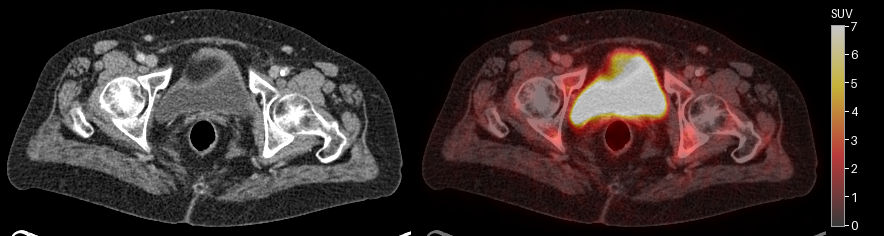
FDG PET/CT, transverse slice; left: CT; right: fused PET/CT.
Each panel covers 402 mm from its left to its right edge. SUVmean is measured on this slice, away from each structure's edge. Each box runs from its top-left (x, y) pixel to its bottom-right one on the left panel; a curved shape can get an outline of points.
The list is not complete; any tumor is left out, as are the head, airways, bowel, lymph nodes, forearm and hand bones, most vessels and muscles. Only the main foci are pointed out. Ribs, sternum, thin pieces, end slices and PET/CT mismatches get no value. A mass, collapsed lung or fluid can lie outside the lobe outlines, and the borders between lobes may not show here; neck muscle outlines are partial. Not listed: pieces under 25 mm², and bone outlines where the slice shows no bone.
Pelvis.
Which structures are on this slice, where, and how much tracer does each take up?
| Structure | Location | Uptake |
|---|---|---|
| urinary bladder | (158, 53) to (250, 116) | peak over SUV 7, where the scale ends |
| left femoral artery | (280, 67) to (290, 74) | - |
| right femoral artery | (137, 54) to (143, 62) | - |
| left femoral vein | (269, 66) to (279, 77) | - |
| right femoral vein | (144, 55) to (157, 66) | - |
| left gluteus maximus | outline (358, 150) (373, 164) (368, 176) (300, 183) (253, 199) (229, 200) (224, 196) (227, 186) (235, 181) (266, 170) (333, 166) (347, 161) | SUVmean about 0.7 |
| right gluteus maximus | outline (46, 130) (56, 130) (75, 143) (113, 150) (134, 158) (165, 175) (170, 188) (165, 193) (152, 193) (100, 169) (38, 157) (37, 143) | SUVmean about 0.7 |
| right gluteus medius | (58, 95) to (73, 125) | - |
| left iliopsoas | (289, 70) to (327, 109) | SUVmean about 0.8 |
| right iliopsoas | (103, 52) to (136, 71) | SUVmean about 0.8 |
| left hip bone around the acetabulum | outline (249, 70) (277, 90) (279, 96) (268, 107) (268, 113) (293, 135) (291, 142) (270, 157) (263, 156) (263, 106) (261, 98) (249, 86) | SUVmean about 1.9 |
| right hip bone around the acetabulum | outline (169, 67) (170, 80) (157, 92) (146, 120) (145, 142) (148, 148) (144, 149) (115, 125) (114, 118) (136, 114) (143, 98) (147, 99) (147, 90) (140, 83) (138, 85) (138, 77) (162, 72) | SUVmean about 1.7 |
| left femur | (274, 94) to (346, 161) | SUVmean about 0.8 |
| right femur | (97, 77) to (144, 118) and (72, 107) to (91, 136) | SUVmean about 0.6 |